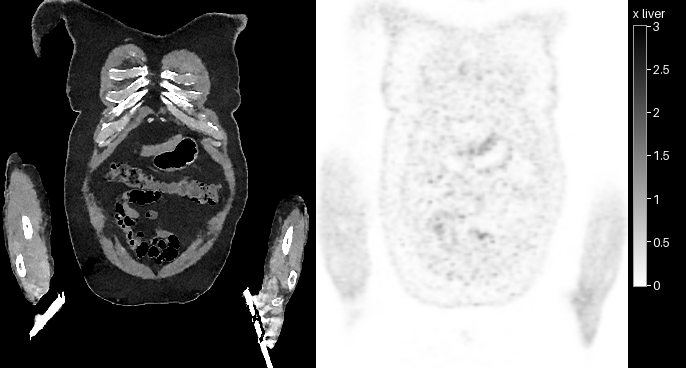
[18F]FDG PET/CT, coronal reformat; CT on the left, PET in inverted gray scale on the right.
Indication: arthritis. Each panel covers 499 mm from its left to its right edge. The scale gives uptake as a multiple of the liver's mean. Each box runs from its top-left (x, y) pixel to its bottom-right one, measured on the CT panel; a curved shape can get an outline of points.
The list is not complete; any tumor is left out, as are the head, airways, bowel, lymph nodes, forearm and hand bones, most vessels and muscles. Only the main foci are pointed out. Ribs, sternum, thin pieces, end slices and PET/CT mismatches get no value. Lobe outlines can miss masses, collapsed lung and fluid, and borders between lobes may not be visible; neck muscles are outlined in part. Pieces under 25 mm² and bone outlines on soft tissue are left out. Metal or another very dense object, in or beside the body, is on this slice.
The plane lies in the front part of the trunk.
Outlined structures:
- Liver: (140, 133) to (181, 154); mean uptake on this slice 0.7 times the whole liver's mean
- Stomach with its contents: (152, 136) to (198, 169); about 0.2 x liver
- Sternum: (143, 66) to (146, 85) and (161, 73) to (162, 77)